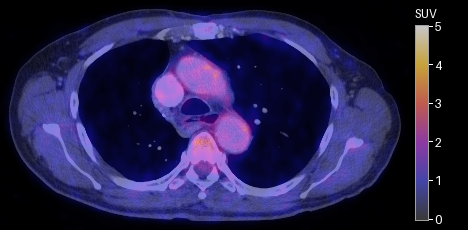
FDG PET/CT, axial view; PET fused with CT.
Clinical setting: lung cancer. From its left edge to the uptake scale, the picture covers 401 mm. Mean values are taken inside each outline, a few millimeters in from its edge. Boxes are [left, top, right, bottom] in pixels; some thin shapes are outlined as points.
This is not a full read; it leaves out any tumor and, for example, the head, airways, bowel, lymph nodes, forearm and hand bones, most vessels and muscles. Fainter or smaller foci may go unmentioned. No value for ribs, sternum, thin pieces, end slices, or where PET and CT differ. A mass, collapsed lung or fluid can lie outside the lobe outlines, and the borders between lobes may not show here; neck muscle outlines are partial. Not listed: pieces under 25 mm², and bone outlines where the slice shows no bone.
The slice passes through the chest.
Outlined structures:
- Left lower lobe: [235, 174, 262, 186]
- Right lower lobe: [149, 160, 174, 179]
- Left upper lobe: [191, 35, 330, 186]; SUVmean 0.4
- Right upper lobe: [78, 41, 187, 180]; SUVmean 0.4
- Aorta: [177, 57, 227, 96] and [215, 115, 248, 152]; SUVmean 1.8
- Left deep back muscles: [208, 186, 238, 205]; SUVmean 0.9
- Right deep back muscles: [166, 183, 196, 202]; SUVmean 0.9
- Left scapula: outline 350,138 360,139 362,143 348,149 338,168 313,186 302,197 302,193 336,166
- Right scapula: outline 51,123 58,126 69,157 99,185 98,188 68,160 59,139 44,129 45,124
- Sternum: [186, 23, 221, 38]
- Vertebrae (parts of three levels): [188, 132, 221, 162] and [186, 166, 198, 177] and [208, 167, 218, 179] and [191, 178, 213, 189] and [169, 178, 182, 188] and [223, 181, 234, 191] and [199, 192, 205, 197]; SUVmean 2.4
- Right ribs: [85, 44, 111, 66] and [71, 93, 77, 117] and [78, 124, 96, 162] and outline 183,153 187,158 187,166 163,189 128,188 114,180 121,178 135,183 157,180 180,163
- Left ribs: [286, 41, 316, 63] and [331, 87, 338, 108] and [319, 124, 331, 156] and outline 223,155 229,170 240,181 257,189 268,189 302,177 284,193 270,196 240,193 218,167